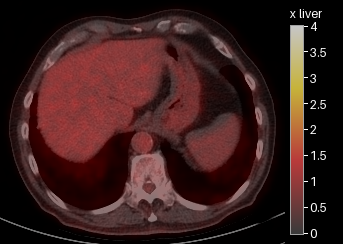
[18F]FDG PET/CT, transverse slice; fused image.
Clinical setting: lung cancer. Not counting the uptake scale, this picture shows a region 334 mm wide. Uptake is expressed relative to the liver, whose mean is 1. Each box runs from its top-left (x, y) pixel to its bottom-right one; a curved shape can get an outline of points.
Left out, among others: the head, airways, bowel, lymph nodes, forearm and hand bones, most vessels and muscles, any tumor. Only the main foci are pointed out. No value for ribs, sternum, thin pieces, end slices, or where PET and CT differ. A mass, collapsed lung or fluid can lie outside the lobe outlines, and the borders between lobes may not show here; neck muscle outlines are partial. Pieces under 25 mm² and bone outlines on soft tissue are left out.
Level of the lung bases and upper abdomen.
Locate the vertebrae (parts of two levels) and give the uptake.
At (127, 155) to (173, 207) and (149, 214) to (155, 221); mean uptake 0.6 times the liver's.
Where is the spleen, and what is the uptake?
At (186, 112) to (239, 168); mean uptake 0.6 times the liver's.
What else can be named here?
Right lower lobe: outline (35, 96) (35, 128) (41, 141) (53, 155) (68, 164) (90, 164) (112, 139) (132, 133) (126, 148) (126, 177) (116, 199) (98, 208) (82, 208) (63, 200) (51, 190) (41, 176) (28, 132) (31, 105); mean uptake 0.4 times the liver's
Right ribs: (44, 59) to (52, 69) and (24, 91) to (32, 108) and (22, 123) to (27, 139) and (29, 155) to (37, 174) and (47, 191) to (66, 208) and (91, 199) to (122, 214)
Inferior vena cava: (113, 119) to (121, 127)
Left lower lobe: outline (227, 66) (239, 70) (249, 87) (257, 132) (255, 154) (244, 181) (225, 199) (220, 196) (213, 198) (213, 202) (186, 199) (170, 177) (168, 160) (161, 147) (167, 143) (186, 168) (197, 174) (214, 173) (229, 163) (245, 132) (246, 112) (240, 89) (223, 71); mean uptake 0.3 times the liver's
Aorta: (131, 132) to (152, 152); mean uptake 0.9 times the liver's
Liver: (37, 38) to (163, 160); here 0.9 times the whole liver's mean
Right deep back muscles: (101, 205) to (146, 224); mean uptake 0.3 times the liver's
Left deep back muscles: (156, 204) to (199, 221); mean uptake 0.2 times the liver's
Left ribs: (217, 42) to (231, 57) and (245, 75) to (254, 89) and (255, 108) to (261, 124) and (256, 140) to (261, 159) and (228, 181) to (248, 202) and (166, 183) to (170, 191) and (176, 196) to (206, 209)
Stomach: (151, 41) to (200, 133); mean uptake 0.7 times the liver's